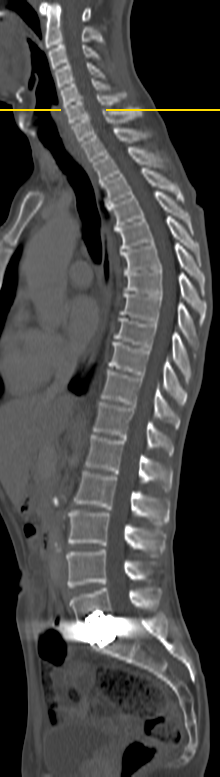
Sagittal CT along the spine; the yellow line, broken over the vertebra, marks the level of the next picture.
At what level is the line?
Level: C6.
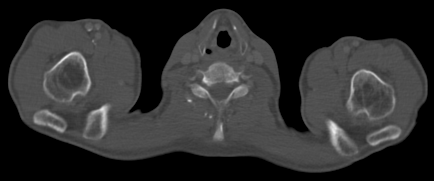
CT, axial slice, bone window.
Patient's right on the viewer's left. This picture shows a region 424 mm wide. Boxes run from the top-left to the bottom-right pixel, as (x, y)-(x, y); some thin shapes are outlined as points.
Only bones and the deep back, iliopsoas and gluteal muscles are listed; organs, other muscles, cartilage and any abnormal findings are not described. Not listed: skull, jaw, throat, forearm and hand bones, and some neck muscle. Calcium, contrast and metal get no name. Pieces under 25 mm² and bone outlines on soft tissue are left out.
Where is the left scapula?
At (366, 124)-(400, 145).
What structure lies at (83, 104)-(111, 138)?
Right clavicle.
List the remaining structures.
Part of C7: (225, 84)-(247, 103) and (191, 84)-(209, 95) and (214, 122)-(222, 138)
C6 vertebra: (197, 62)-(250, 84) and (231, 92)-(247, 97) and (194, 93)-(207, 97)
Right deep back muscles (part): (182, 109)-(207, 132)
Left clavicle: (325, 120)-(356, 154)
Right scapula: (34, 109)-(66, 132)
Left humerus: (347, 68)-(395, 122)
Right humerus: (43, 51)-(90, 104)
Left deep back muscles (part): (228, 109)-(250, 134)